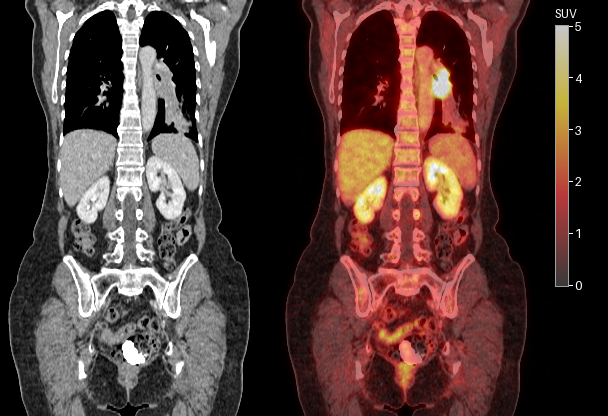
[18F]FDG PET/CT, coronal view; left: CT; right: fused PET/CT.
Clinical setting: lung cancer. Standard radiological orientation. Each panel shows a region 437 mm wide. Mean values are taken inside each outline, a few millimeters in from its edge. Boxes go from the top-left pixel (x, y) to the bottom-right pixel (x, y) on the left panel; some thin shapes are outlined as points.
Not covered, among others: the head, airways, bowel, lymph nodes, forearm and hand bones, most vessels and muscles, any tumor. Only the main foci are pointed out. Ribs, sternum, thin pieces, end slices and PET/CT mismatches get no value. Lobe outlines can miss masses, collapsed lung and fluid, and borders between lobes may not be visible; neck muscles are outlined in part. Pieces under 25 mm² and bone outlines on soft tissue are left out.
The plane lies in the back part of the trunk.
Right adrenal gland: (110, 161) to (112, 166). Left kidney, (146, 156) to (185, 218), SUVmean about 3.6. The right kidney is at (76, 176) to (108, 222), SUVmean about 3.9. Liver (60, 129) to (115, 205): SUVmean about 2.9. The left lower lobe is at outline (177, 82) (187, 84) (194, 92) (193, 119) (196, 140) (186, 136) (189, 134) (193, 122) (191, 114) (187, 110) (188, 101) (186, 97) (182, 93) (179, 94) (179, 98) (176, 95) and outline (160, 101) (163, 103) (163, 125) (168, 129) (172, 124) (174, 132) (172, 130) (170, 132) (168, 130) (161, 132) (160, 130) (147, 140) (154, 126) (155, 118) (160, 113) (158, 110). Right lower lobe (63, 60) to (122, 136): SUVmean about 0.8. Left upper lobe, (139, 11) to (195, 91), SUVmean about 0.6. The right upper lobe is at (67, 11) to (121, 78), SUVmean about 0.6. Spleen, (151, 135) to (198, 190), SUVmean about 2.3. Aorta, (139, 47) to (155, 130), SUVmean about 2.3. The pulmonary artery is at (156, 64) to (160, 68). Right deep back muscles at (116, 0) to (120, 1). The left gluteus maximus is at (181, 304) to (223, 413), SUVmean about 0.8. Right gluteus maximus, (36, 298) to (75, 413), SUVmean about 0.8. Left gluteus medius (181, 262) to (207, 319): SUVmean about 0.8. The right gluteus medius is at (54, 262) to (76, 316), SUVmean about 0.8. The left psoas is at (143, 182) to (154, 228), SUVmean about 1.1. Left iliacus at (170, 268) to (178, 274). Right psoas, (104, 186) to (115, 228), SUVmean about 1.2. The left ilium is at outline (191, 253) (196, 259) (186, 270) (180, 283) (178, 290) (178, 316) (172, 318) (165, 312) (161, 302) (165, 299) (169, 283) (177, 276) (182, 264), SUVmean about 1.7. Left hip bone at (165, 343) to (171, 353). Left ischium at (177, 362) to (181, 372). Right ilium (63, 255) to (95, 316): SUVmean about 1.8. Right ischium at (79, 362) to (84, 378). The sacrum is at (90, 266) to (167, 308), SUVmean about 1.7. The left clavicle is at (186, 0) to (198, 1). Left humerus at (222, 7) to (224, 10). Left scapula outline (191, 11) (207, 17) (209, 21) (209, 40) (214, 43) (213, 63) (210, 66) (205, 50) (204, 30) (199, 22) (192, 18): SUVmean about 1.2. The right scapula is at outline (56, 11) (62, 11) (63, 13) (72, 11) (72, 14) (63, 22) (59, 30) (56, 100) (54, 102) (52, 100) (52, 84) (58, 46), SUVmean about 1.2. The vertebrae (parts of 17 levels) are at (121, 0) to (142, 6) and (110, 2) to (127, 16) and (135, 4) to (150, 14) and (120, 19) to (138, 33) and (122, 36) to (138, 48) and (121, 47) to (137, 61) and (121, 60) to (135, 72) and (124, 73) to (134, 85) and (124, 86) to (136, 98) and (120, 101) to (139, 113) and (118, 114) to (141, 128) and (118, 131) to (142, 145) and (116, 148) to (142, 164) and (116, 167) to (143, 185) and (118, 187) to (127, 200) and (132, 187) to (140, 200) and (116, 210) to (122, 220) and (136, 210) to (142, 218) and (106, 225) to (123, 243) and (135, 227) to (147, 241) and (102, 244) to (122, 261) and (135, 244) to (154, 261), SUVmean about 2.4. The right ribs are at outline (106, 2) (108, 2) (110, 8) (99, 10) (80, 23) (83, 15) (86, 15) (90, 11) (93, 11) and (117, 17) to (120, 25) and (69, 34) to (74, 40) and (65, 51) to (68, 59) and (62, 67) to (66, 74) and (61, 81) to (65, 89) and (61, 96) to (64, 104) and (61, 111) to (64, 119) and (59, 133) to (62, 143) and (57, 159) to (59, 170) and (59, 187) to (61, 196). The left ribs are at (147, 4) to (160, 10) and (172, 15) to (184, 23) and (140, 17) to (142, 25) and (188, 32) to (192, 38) and (193, 47) to (196, 55) and (194, 62) to (198, 70) and (196, 79) to (199, 87) and (195, 94) to (198, 104) and (195, 111) to (198, 121) and (198, 135) to (201, 145) and (201, 159) to (203, 170) and (199, 186) to (201, 194).
Increased uptake in or close to the left kidney lies at (152, 163) to (168, 181); peak over SUV 5, where the scale ends. Increased uptake in or close to the right kidney lies at (81, 199) to (84, 205) and (91, 186) to (104, 194); brightest of these: peak over SUV 5, where the scale ends.
Focal uptake in the chest, left of the midline, next to the left upper lobe and the aorta, at (155, 69) to (172, 96): peak over SUV 5, where the scale ends.